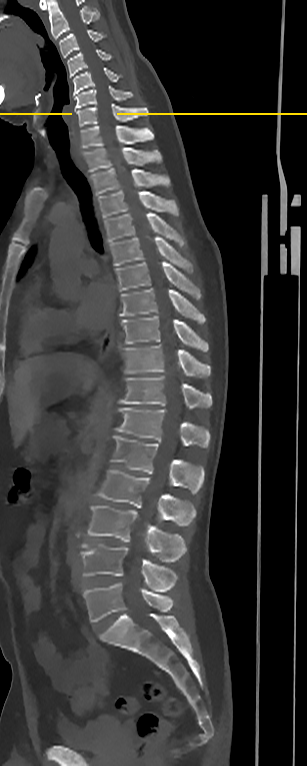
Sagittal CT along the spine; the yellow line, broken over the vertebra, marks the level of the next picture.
The line crosses the C7 vertebral body.
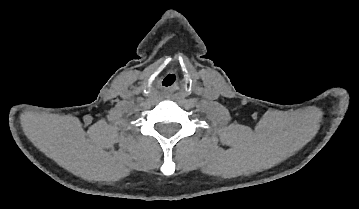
CT, axial slice, soft-tissue window.
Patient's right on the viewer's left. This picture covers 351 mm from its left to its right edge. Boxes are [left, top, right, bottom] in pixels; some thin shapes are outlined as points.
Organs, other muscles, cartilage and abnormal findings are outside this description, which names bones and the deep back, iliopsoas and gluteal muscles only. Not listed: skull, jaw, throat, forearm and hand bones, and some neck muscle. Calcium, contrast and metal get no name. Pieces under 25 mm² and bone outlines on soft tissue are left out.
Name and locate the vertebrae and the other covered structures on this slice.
The C7 vertebra is at outline 161,103 176,104 191,112 188,120 194,127 194,134 183,137 172,146 174,171 171,174 161,171 164,153 158,141 141,134 140,130 147,125 147,115 144,114 142,122 135,125 141,113 and [195, 118, 206, 126]. The left deep back muscles (part) are at [176, 141, 204, 167]. The right deep back muscles (part) are at [126, 138, 159, 166].